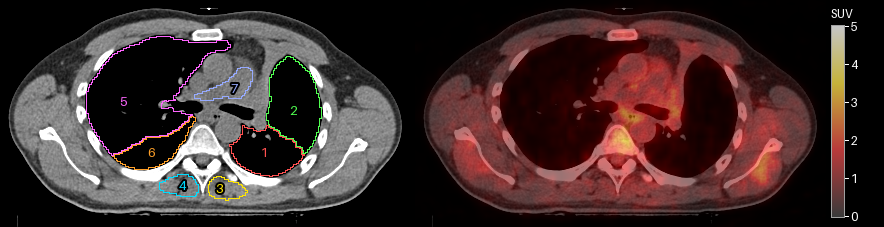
FDG PET/CT, axial view; left: CT; right: fused PET/CT.
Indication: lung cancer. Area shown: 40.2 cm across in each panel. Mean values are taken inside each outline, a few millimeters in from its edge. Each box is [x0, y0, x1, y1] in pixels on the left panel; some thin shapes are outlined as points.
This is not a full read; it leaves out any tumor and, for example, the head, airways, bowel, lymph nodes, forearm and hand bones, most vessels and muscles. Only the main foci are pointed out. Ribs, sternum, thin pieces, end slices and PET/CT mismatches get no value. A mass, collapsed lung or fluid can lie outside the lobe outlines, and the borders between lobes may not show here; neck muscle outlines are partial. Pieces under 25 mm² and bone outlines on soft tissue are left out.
Thoracic level.
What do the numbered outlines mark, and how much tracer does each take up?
1: left lower lobe, SUVmean about 0.5
2: left upper lobe, SUVmean about 0.3
3: left deep back muscles, SUVmean about 1.1
4: right deep back muscles, SUVmean about 1.0
5: right upper lobe, SUVmean about 0.4
6: right lower lobe, SUVmean about 0.5
7: pulmonary artery, SUVmean about 1.4
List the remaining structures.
Aorta: [203, 53, 232, 80] and [216, 116, 241, 143]; SUVmean about 1.3
Left scapula: outline 357,138 366,143 365,147 362,150 351,152 331,175 310,187 311,182 329,174 340,164 350,145
Right scapula: outline 48,127 55,131 74,165 82,172 96,177 99,181 97,184 70,163 58,142 41,137 40,131
Sternum: [192, 28, 222, 40]
Vertebrae (parts of two levels): [184, 124, 222, 155] and [183, 159, 194, 166] and [207, 159, 219, 168] and outline 183,164 197,170 216,169 217,167 217,171 206,179 205,185 201,189 197,178 190,171 184,169 and [229, 175, 236, 180]; SUVmean about 2.4
Right ribs: [94, 50, 111, 70] and [77, 84, 87, 96] and [77, 107, 85, 123] and [88, 131, 101, 155] and outline 181,148 184,150 184,156 156,180 136,178 122,170 147,171 161,167 171,162
Left ribs: [310, 67, 321, 87] and [323, 104, 330, 120] and [319, 130, 325, 147] and outline 223,152 246,172 278,181 268,185 243,182 224,160 and [300, 156, 315, 173]